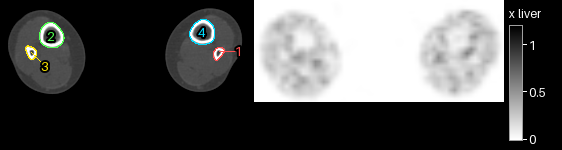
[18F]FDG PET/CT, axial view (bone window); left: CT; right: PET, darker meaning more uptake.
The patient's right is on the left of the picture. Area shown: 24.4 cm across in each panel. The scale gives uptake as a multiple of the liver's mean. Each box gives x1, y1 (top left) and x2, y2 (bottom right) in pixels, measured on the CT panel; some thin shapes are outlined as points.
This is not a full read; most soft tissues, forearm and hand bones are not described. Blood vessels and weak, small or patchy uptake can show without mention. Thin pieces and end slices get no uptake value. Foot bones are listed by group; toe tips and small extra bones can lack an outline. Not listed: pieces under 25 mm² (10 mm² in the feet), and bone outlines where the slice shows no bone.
Lower legs.
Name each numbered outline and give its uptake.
1: left fibula
2: right tibia, about 0.1 x liver
3: right fibula
4: left tibia, about 0.1 x liver